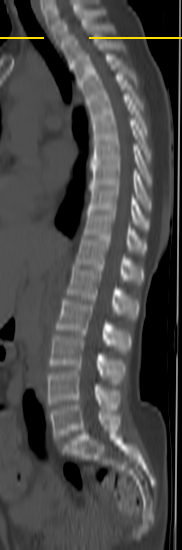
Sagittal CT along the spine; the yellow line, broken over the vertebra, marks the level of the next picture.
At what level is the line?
The slice is at T2.
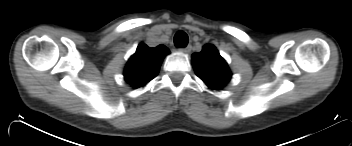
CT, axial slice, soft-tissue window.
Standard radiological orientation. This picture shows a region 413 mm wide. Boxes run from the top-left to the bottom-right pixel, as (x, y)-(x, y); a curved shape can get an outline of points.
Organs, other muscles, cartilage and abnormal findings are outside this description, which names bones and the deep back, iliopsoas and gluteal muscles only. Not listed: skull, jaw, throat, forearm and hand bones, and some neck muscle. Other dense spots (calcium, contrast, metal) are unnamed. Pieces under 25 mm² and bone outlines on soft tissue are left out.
The T2 vertebra is at (164, 53)-(189, 70) and (173, 89)-(179, 95). Part of T3 at (151, 75)-(201, 91). Left 1st rib: (220, 51)-(230, 63). Left 2nd rib: (231, 74)-(239, 85). The left 3rd rib is at (189, 72)-(229, 98). Right 1st rib at (125, 44)-(135, 59). The right 2nd rib is at (116, 75)-(123, 84). Right 3rd rib: (129, 76)-(160, 96). Left clavicle at (225, 27)-(248, 42). Right clavicle at (117, 19)-(148, 31). The left humerus is at (295, 39)-(328, 71). The right humerus is at (23, 36)-(58, 70). Left scapula at outline (289, 41) (293, 43) (285, 51) (285, 56) (295, 62) (299, 73) (284, 75) (294, 86) (272, 99) (257, 113) (241, 115) (234, 111) (228, 112) (230, 96) (246, 95) (248, 99) (256, 86) (275, 78) (277, 75) (272, 68) (273, 62) (282, 46). The right scapula is at outline (62, 38) (72, 42) (82, 60) (76, 77) (87, 83) (100, 82) (103, 96) (122, 95) (121, 112) (92, 115) (89, 113) (92, 109) (88, 104) (61, 85) (63, 74) (51, 70) (58, 59) (68, 52). The left deep back muscles are at (181, 90)-(202, 110). Right deep back muscles at (149, 89)-(173, 109).